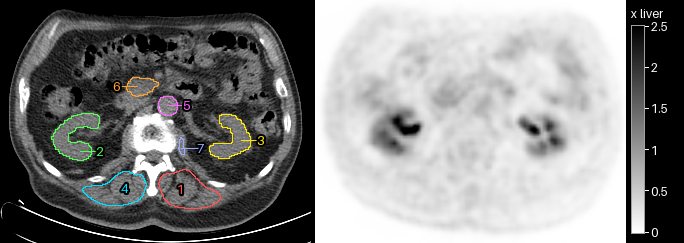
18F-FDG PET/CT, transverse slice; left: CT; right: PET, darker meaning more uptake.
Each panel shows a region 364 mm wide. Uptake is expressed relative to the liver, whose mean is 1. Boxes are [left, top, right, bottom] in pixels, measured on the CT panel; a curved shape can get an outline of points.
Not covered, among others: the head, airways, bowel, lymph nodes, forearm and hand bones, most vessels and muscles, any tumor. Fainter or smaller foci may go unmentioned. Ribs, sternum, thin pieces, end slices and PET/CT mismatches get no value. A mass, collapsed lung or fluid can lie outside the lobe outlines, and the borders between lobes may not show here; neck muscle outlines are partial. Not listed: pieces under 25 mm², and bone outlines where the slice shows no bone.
Abdomen.
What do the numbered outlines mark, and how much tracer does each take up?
1: left deep back muscles, mean uptake 0.3 times the liver's
2: right kidney, mean uptake 1.3 times the liver's
3: left kidney, mean uptake 1.4 times the liver's
4: right deep back muscles, mean uptake 0.3 times the liver's
5: aorta, mean uptake 0.7 times the liver's
6: pancreas, mean uptake 0.6 times the liver's
7: left psoas
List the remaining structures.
Inferior vena cava: [127, 99, 145, 109]
Right psoas: [122, 135, 129, 154]
Vertebrae (parts of two levels): [133, 155, 143, 172] and [163, 156, 174, 170] and outline 143,162 153,168 163,163 166,169 161,170 156,175 153,181 156,192 153,195 147,193 150,178 148,172 140,168
Right ribs: [20, 89, 28, 110] and [43, 160, 59, 175] and [88, 176, 103, 181]
Left ribs: [279, 89, 286, 96] and [285, 115, 290, 131] and [260, 162, 272, 176] and [209, 182, 225, 186]
On PET there is increased uptake at [214, 126, 222, 133], in or next to the left kidney (peak above 2.5 times the liver's mean, the top of the scale). On PET there is increased uptake at [78, 116, 104, 134], in or next to the right kidney (peak above 2.5 times the liver's mean, the top of the scale).